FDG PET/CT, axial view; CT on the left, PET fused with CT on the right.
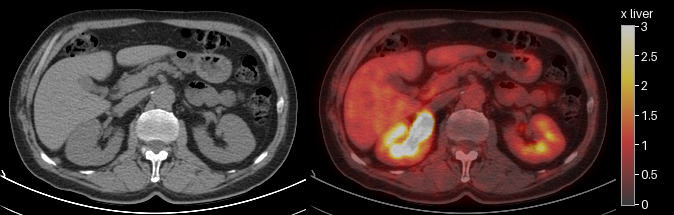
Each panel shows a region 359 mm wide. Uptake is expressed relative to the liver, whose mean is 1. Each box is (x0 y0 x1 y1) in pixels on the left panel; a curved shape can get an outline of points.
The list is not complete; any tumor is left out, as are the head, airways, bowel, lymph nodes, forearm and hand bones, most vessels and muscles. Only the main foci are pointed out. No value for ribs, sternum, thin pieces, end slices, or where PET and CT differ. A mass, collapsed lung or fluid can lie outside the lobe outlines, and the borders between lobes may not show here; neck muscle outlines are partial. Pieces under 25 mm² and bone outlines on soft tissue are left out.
Abdomen.
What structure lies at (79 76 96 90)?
Gallbladder.
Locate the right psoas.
At (129 131 135 147).
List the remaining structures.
Pancreas: (139 62 183 78)
Right ribs: (41 153 54 164) and (81 171 92 173)
Left psoas: (178 129 184 148)
Right kidney: (66 119 123 166); mean uptake 2.4 times the liver's
Left deep back muscles: (161 160 217 191); mean uptake 0.3 times the liver's
Aorta: (153 85 174 107); mean uptake 0.8 times the liver's
Left ribs: (277 106 282 111) and (255 152 266 162)
Liver: (34 50 112 150) and (116 45 174 66); here 1.1 times the whole liver's mean
Portal and splenic vein: (121 74 146 90)
Left adrenal gland: (184 100 190 107)
Right deep back muscles: (94 161 149 189); mean uptake 0.5 times the liver's
Inferior vena cava: (121 91 143 108)
Vertebrae (parts of two levels): (139 109 177 124) and (146 151 166 181)
Stomach: (172 50 231 82); mean uptake 0.5 times the liver's
Left kidney: (193 114 254 163); mean uptake 1.3 times the liver's
On PET there is increased uptake at (226 144 234 151), in or next to the left kidney (peak uptake 2.4 times the liver's mean). Increased uptake in or close to the right kidney lies at (75 111 123 158); peak over 3 x liver, where the scale ends.